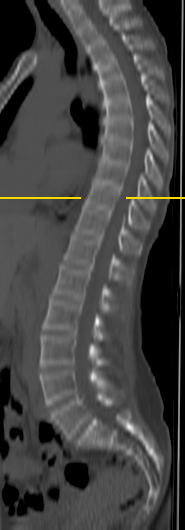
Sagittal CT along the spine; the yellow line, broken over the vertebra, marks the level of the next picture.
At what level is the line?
The slice is at T10.
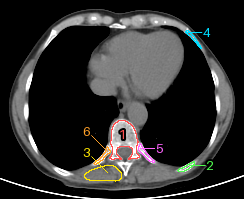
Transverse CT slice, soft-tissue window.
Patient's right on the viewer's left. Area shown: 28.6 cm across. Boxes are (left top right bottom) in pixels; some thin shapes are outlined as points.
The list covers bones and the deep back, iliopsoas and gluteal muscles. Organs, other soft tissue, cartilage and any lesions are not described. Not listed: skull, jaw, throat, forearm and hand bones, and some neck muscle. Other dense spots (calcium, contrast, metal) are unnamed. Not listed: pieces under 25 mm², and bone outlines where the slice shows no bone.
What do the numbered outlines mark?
1: T10 vertebra
2: left 9th rib
3: right deep back muscles
4: left 5th rib
5: left 10th rib
6: right 10th rib
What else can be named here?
Part of T9: (118 162 131 174)
Left 6th rib: (212 71 219 86)
Left 7th rib: (216 96 219 110)
Left 8th rib: (210 126 217 144)
Right 5th rib: (44 31 56 48)
Right 6th rib: (26 73 31 91)
Right 7th rib: (24 104 27 120)
Right 8th rib: (29 136 36 152)
Right 9th rib: (53 167 71 174)
Sternum: (113 24 124 27)
Left deep back muscles: (129 164 169 181)